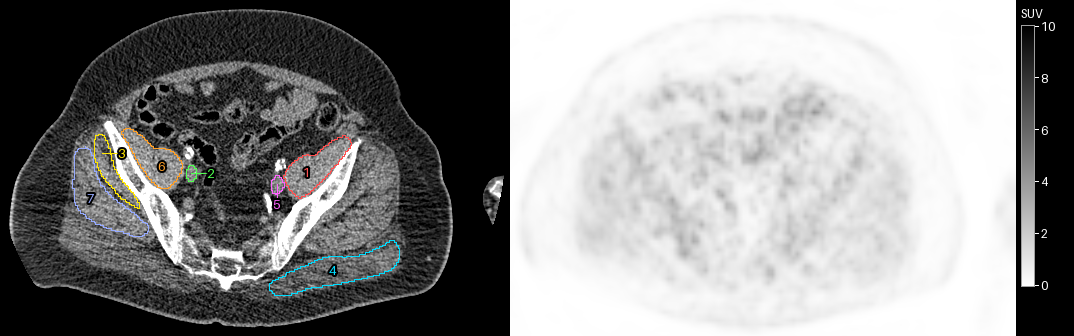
[18F]FDG PET/CT, axial view; left: CT; right: PET, darker meaning more uptake.
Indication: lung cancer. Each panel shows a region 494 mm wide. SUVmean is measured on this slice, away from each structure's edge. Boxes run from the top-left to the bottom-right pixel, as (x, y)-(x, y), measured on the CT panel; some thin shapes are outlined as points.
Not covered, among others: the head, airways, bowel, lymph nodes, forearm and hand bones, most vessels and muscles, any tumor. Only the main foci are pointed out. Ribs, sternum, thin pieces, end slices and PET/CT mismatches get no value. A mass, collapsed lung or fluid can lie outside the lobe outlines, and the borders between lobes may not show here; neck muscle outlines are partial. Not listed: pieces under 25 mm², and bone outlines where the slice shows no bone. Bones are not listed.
Pelvis.
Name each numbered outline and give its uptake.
1: left iliopsoas, SUVmean 1.1
2: right iliac vein
3: right gluteus minimus, SUVmean 1.4
4: left gluteus maximus, SUVmean 1.0
5: left iliac vein
6: right iliopsoas, SUVmean 1.2
7: right gluteus medius, SUVmean 1.5
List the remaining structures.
Left iliac artery: (275, 159)-(285, 170)
Right iliac artery: (183, 148)-(193, 158)
Right gluteus maximus: outline (69, 208) (101, 234) (133, 243) (168, 260) (181, 274) (184, 285) (181, 288) (163, 287) (78, 256) (63, 239) (63, 220); SUVmean 1.1
Left gluteus medius: (314, 155)-(394, 250); SUVmean 1.3
Left gluteus minimus: outline (363, 149) (370, 149) (378, 155) (364, 191) (344, 211) (334, 218) (326, 218) (325, 212) (351, 185) (355, 155); SUVmean 1.1